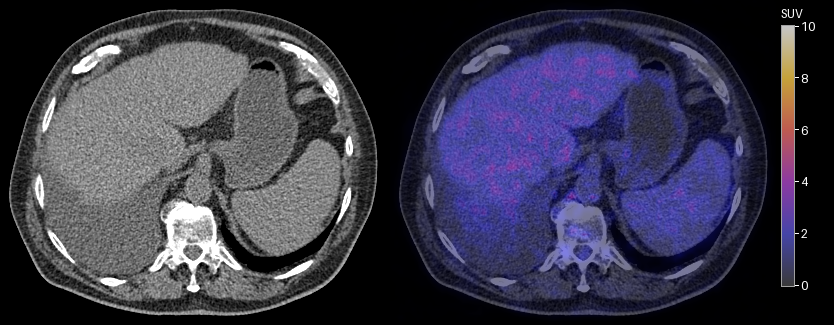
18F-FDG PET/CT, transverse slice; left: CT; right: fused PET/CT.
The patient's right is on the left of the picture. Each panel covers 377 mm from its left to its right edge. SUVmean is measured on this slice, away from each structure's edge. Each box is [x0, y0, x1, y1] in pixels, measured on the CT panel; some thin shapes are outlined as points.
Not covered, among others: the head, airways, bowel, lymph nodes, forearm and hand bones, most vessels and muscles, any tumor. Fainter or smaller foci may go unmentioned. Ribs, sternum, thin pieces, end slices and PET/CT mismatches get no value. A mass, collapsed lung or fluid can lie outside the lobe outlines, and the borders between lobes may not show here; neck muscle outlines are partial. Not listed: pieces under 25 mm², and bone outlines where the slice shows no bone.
Lower chest and upper abdomen.
[{"structure": "liver", "location": "[46, 42, 248, 232]", "uptake": "SUVmean 2.2"}, {"structure": "left lower lobe", "location": "outline 334,219 319,249 273,270 247,266 223,235 223,227 252,256 286,256 317,239"}, {"structure": "spleen", "location": "[232, 139, 339, 253]", "uptake": "SUVmean 1.7"}, {"structure": "stomach", "location": "[209, 57, 297, 189]", "uptake": "SUVmean 0.9"}, {"structure": "aorta", "location": "[184, 173, 211, 203]", "uptake": "SUVmean 1.5"}, {"structure": "inferior vena cava", "location": "[155, 157, 168, 165]"}, {"structure": "left deep back muscles", "location": "[200, 270, 266, 296]", "uptake": "SUVmean 0.6"}, {"structure": "right deep back muscles", "location": "[130, 271, 185, 296]", "uptake": "SUVmean 0.7"}, {"structure": "vertebrae (parts of two levels)", "location": "[165, 206, 220, 272] and [187, 275, 198, 291]", "uptake": "SUVmean 1.3"}, {"structure": "right ribs", "location": "[43, 99, 54, 132] and [37, 176, 43, 207] and [49, 231, 74, 263] and [157, 248, 169, 266] and [150, 262, 157, 270] and [101, 279, 125, 286]"}, {"structure": "left ribs", "location": "[323, 79, 339, 103] and [346, 137, 351, 155] and [337, 188, 350, 223] and [216, 243, 240, 269] and [274, 261, 311, 278]"}]